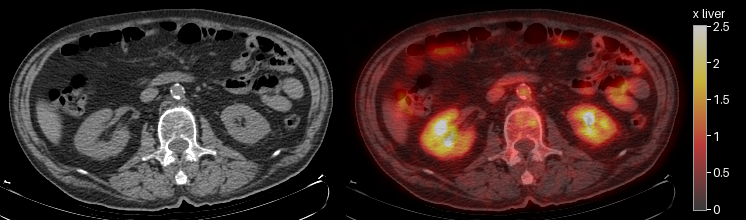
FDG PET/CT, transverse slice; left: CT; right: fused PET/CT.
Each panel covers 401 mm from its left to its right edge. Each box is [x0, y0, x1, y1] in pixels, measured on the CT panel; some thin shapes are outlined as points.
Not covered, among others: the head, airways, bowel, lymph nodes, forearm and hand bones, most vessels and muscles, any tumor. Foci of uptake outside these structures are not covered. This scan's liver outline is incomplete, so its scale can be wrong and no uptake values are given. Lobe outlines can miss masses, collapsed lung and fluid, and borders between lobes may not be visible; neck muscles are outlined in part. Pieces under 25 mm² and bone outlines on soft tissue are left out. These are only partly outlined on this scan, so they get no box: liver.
Abdominal level.
On this slice:
Left kidney: [220, 104, 269, 143]
Right kidney: [74, 109, 129, 158]
Aorta: [169, 83, 184, 98]
Inferior vena cava: [140, 87, 158, 102]
Left deep back muscles: [188, 155, 251, 193]
Right deep back muscles: [114, 164, 173, 197]
Left psoas: [201, 120, 217, 144]
Right psoas: [141, 128, 153, 151]
Vertebrae (parts of two levels): outline 175,108 183,108 190,113 194,122 195,142 215,153 204,153 194,160 186,151 189,142 181,137 174,138 167,144 170,153 166,157 165,165 154,157 142,159 160,149 160,118 167,110 and [168, 156, 174, 163] and [175, 171, 185, 183]